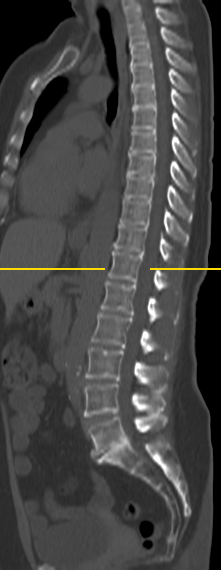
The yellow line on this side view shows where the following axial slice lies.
The line runs through the body of T12.
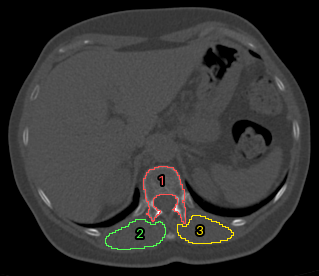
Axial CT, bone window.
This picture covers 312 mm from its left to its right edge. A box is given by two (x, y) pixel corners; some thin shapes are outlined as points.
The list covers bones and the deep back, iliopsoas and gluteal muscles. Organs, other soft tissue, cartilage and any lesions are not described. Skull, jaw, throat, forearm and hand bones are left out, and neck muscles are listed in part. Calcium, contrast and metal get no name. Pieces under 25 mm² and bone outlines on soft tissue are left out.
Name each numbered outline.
1: T12 vertebra
2: right deep back muscles
3: left deep back muscles
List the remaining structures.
Part of T11: (166, 232)-(174, 238)
Left 8th rib: (275, 78)-(284, 89)
Left 9th rib: (294, 122)-(299, 140)
Left 10th rib: (274, 184)-(285, 201)
Left 11th rib: (231, 219)-(244, 225)
Left 12th rib: (186, 194)-(191, 205)
Right 8th rib: (31, 86)-(37, 100)
Right 9th rib: (23, 129)-(27, 145)
Right 10th rib: (38, 190)-(51, 208)
Right 11th rib: (86, 229)-(100, 235)
Right 12th rib: (135, 201)-(145, 214)